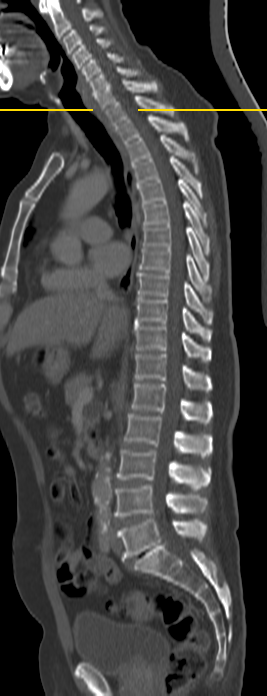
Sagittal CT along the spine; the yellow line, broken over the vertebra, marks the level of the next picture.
The slice is at T1.
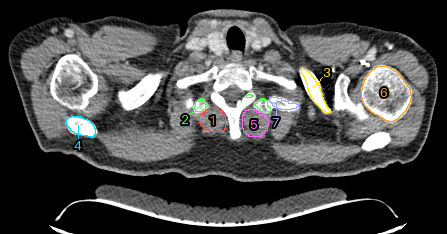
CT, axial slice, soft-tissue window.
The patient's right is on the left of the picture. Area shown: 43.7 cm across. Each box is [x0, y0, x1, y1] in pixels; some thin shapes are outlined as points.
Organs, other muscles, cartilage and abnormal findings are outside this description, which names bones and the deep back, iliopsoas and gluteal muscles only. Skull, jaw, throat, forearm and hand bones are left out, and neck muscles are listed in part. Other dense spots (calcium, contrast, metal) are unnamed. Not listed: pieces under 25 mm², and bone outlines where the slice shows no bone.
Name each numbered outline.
1: right paraspinal muscles
2: T2
3: left clavicle
4: right scapula
5: left paraspinal muscles
6: left humerus
7: left rib 2
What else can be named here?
T1: outline 212,94 219,95 229,107 236,106 243,98 254,97 239,112 239,136 231,136 228,115 212,100 and [214, 70, 251, 91]
Left rib 1: outline 252,67 264,75 291,81 294,86 293,88 288,88 273,80 268,82 253,79
Right rib 1: [177, 68, 215, 87]
Right rib 2: [186, 100, 195, 106]
Right clavicle: [117, 73, 161, 109]
Right humerus: [51, 54, 98, 111]
Left scapula: [333, 77, 372, 120] and [363, 132, 390, 150]